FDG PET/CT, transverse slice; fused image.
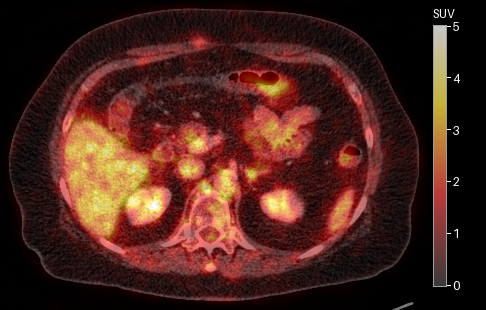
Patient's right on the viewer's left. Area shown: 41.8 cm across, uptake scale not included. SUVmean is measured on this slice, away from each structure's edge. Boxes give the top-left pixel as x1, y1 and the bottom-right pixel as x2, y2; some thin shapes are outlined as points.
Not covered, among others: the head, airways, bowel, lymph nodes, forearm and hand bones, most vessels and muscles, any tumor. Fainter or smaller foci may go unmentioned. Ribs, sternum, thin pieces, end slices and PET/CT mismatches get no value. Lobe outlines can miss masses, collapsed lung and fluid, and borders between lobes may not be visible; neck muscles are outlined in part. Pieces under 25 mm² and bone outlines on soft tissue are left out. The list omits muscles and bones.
Abdominal level.
| Structure | Location | Uptake |
|---|---|---|
| left adrenal gland | x1=245 y1=167 x2=267 y2=183 | - |
| left kidney | x1=260 y1=189 x2=304 y2=222 | SUVmean 2.8, similar to the liver |
| right kidney | x1=126 y1=186 x2=170 y2=223 | SUVmean 3.2, similar to the liver |
| liver | x1=63 y1=121 x2=150 y2=234 | SUVmean 3.0 |
| pancreas | x1=177 y1=121 x2=208 y2=148 | SUVmean 2.2, below the liver |
| spleen | x1=328 y1=189 x2=353 y2=230 | SUVmean 2.6, similar to the liver |
| aorta | x1=214 y1=171 x2=236 y2=193 | SUVmean 3.0, similar to the liver |
| inferior vena cava | x1=177 y1=158 x2=204 y2=177 | SUVmean 3.0, similar to the liver |
| portal and splenic vein | x1=188 y1=134 x2=221 y2=153 | SUVmean 2.8, similar to the liver |
Increased uptake in or close to the right kidney lies at x1=151 y1=202 x2=157 y2=208; peak above SUV 5, the top of the scale.